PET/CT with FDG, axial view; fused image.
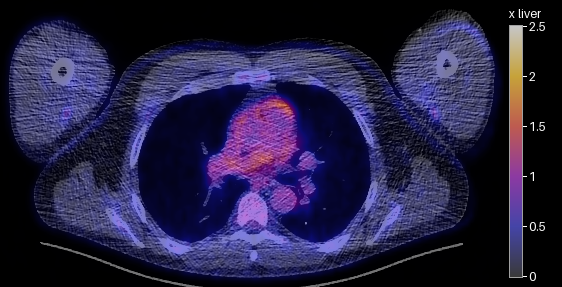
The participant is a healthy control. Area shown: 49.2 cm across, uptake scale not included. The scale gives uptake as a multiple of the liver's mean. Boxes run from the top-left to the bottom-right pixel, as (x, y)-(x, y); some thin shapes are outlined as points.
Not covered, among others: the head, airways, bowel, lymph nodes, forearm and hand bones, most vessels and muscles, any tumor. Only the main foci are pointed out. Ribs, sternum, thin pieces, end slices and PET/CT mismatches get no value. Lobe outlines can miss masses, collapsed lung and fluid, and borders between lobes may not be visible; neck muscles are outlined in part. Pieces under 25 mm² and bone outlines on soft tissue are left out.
Chest.
Structures:
Left lower lobe: (281, 189)-(359, 242); mean uptake 0.3 times the liver's
Right lower lobe: (146, 180)-(247, 242); mean uptake 0.3 times the liver's
Left upper lobe: (277, 83)-(370, 208); mean uptake 0.2 times the liver's
Right upper lobe: (139, 86)-(248, 204); mean uptake 0.2 times the liver's
Aorta: (234, 123)-(262, 147) and (271, 186)-(296, 214); mean uptake 0.9 times the liver's
Pulmonary artery: outline (270, 103) (283, 106) (292, 117) (292, 128) (279, 141) (279, 150) (236, 173) (213, 174) (211, 169) (216, 164) (247, 157) (267, 143) (265, 106) and (307, 183)-(313, 191); mean uptake 0.9 times the liver's
Left deep back muscles: (259, 241)-(295, 262); mean uptake 0.3 times the liver's
Right deep back muscles: (211, 240)-(249, 263); mean uptake 0.3 times the liver's
Left humerus: (436, 51)-(458, 77); mean uptake 0.3 times the liver's
Right humerus: (51, 57)-(74, 85); mean uptake 0.2 times the liver's
Left scapula: (367, 207)-(399, 243)
Right scapula: (106, 208)-(143, 246)
Sternum: (232, 68)-(269, 83)
Vertebrae (parts of two levels): (237, 194)-(266, 225) and (230, 231)-(283, 243) and (251, 251)-(256, 259); mean uptake 0.8 times the liver's
Right ribs: (130, 126)-(146, 166) and (133, 195)-(146, 222) and (160, 240)-(187, 253)
Left ribs: (354, 112)-(372, 143) and (365, 181)-(376, 210) and (317, 235)-(347, 251)